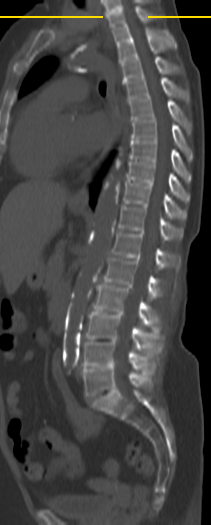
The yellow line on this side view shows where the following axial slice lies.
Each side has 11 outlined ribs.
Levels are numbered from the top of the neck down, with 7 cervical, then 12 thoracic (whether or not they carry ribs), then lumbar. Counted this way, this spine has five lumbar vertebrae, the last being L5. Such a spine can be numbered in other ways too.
The slice is at T1.
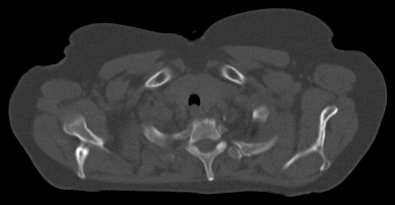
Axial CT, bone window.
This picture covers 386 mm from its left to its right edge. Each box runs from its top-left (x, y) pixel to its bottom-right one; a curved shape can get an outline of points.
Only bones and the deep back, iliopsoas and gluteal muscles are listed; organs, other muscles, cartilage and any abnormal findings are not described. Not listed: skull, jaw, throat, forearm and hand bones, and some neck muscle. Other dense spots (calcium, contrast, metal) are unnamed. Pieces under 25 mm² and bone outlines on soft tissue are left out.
On this slice:
- Part of C7: (193, 120) to (200, 125)
- T1: outline (205, 120) (212, 120) (220, 138) (201, 138) (192, 145) (201, 152) (209, 152) (226, 143) (226, 147) (210, 162) (212, 179) (207, 178) (202, 160) (182, 147) (190, 139) (193, 126)
- Part of T2: (228, 146) to (241, 158)
- Left rib 1: (252, 106) to (267, 122)
- Left rib 2: (235, 139) to (275, 155)
- Right rib 1: (145, 128) to (185, 144)
- Left clavicle: (222, 66) to (246, 84)
- Right clavicle: (143, 69) to (170, 88)
- Right humerus: (62, 109) to (78, 122)
- Left scapula: outline (328, 105) (337, 108) (325, 126) (324, 154) (328, 166) (321, 169) (323, 159) (316, 151) (287, 164) (313, 140) (319, 114)
- Right scapula: outline (78, 115) (82, 115) (87, 126) (105, 140) (102, 148) (90, 148) (83, 163) (83, 177) (77, 173) (74, 157) (79, 140) (66, 133) (62, 126)
- Left paraspinal muscles: (214, 156) to (238, 176)
- Right paraspinal muscles: (173, 156) to (201, 176)